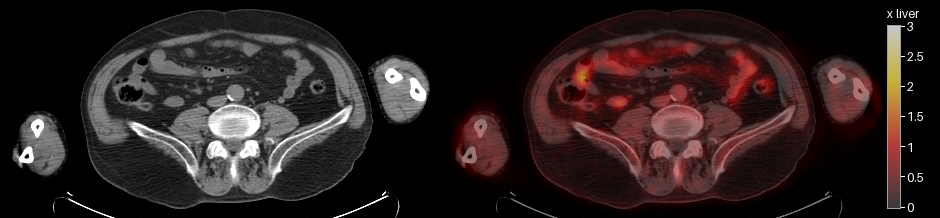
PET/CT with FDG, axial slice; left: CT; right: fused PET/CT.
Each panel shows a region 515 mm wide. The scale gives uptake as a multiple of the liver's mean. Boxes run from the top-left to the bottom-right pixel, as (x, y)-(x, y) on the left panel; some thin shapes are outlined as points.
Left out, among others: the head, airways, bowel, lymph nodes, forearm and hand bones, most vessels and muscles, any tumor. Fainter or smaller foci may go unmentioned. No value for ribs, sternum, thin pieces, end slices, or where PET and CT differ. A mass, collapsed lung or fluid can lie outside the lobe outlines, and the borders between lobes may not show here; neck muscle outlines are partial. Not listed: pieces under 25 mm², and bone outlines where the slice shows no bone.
Level of the iliac crests.
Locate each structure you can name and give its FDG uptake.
| Structure | Location | Uptake |
|---|---|---|
| aorta | (226, 85)-(243, 99) | - |
| inferior vena cava | (207, 96)-(225, 105) | - |
| left deep back muscles | (241, 160)-(268, 191) | mean uptake 0.3 times the liver's |
| right deep back muscles | (200, 157)-(229, 193) | mean uptake 0.3 times the liver's |
| left gluteus medius | outline (332, 130) (333, 135) (328, 140) (309, 148) (289, 162) (285, 160) (296, 146) | - |
| right gluteus medius | outline (147, 139) (167, 145) (176, 153) (180, 162) (174, 162) (162, 152) (148, 145) (145, 141) | - |
| left psoas | (264, 105)-(294, 135) | mean uptake 0.4 times the liver's |
| right psoas | (172, 107)-(206, 139) | mean uptake 0.5 times the liver's |
| left ilium | outline (349, 106) (351, 109) (344, 122) (291, 147) (281, 159) (279, 171) (272, 177) (269, 158) (282, 141) (326, 122) | mean uptake 0.5 times the liver's |
| right ilium | outline (130, 123) (143, 125) (182, 142) (196, 160) (196, 173) (192, 175) (188, 171) (186, 163) (172, 147) (138, 134) | mean uptake 0.5 times the liver's |
| vertebrae (parts of two levels) | (209, 105)-(259, 137) and (206, 141)-(219, 158) and (246, 141)-(259, 156) and (214, 146)-(226, 157) and (240, 147)-(253, 157) and (231, 164)-(234, 174) | - |